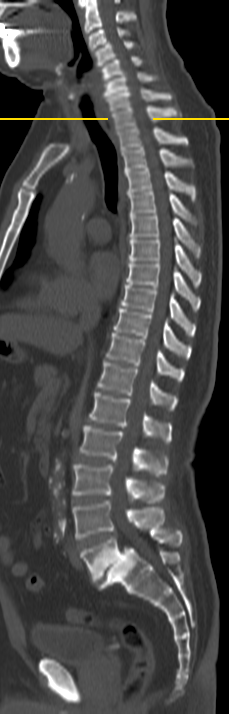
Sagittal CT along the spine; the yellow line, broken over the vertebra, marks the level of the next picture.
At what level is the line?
Level: T1.
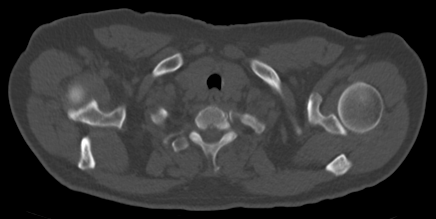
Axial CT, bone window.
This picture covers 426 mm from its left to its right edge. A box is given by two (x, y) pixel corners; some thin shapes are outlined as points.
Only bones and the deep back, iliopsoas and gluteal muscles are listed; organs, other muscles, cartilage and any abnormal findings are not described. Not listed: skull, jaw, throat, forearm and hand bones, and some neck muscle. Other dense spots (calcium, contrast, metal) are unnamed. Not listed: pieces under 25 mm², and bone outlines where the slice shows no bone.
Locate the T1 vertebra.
At (195, 106)-(229, 129) and outline (232, 130) (237, 136) (222, 145) (215, 154) (214, 162) (217, 169) (213, 165) (212, 157) (207, 156) (202, 147) (190, 139) (192, 135) (200, 137) (204, 143) (217, 143) (225, 133).
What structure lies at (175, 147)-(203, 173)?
Right deep back muscles.
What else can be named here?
Right humerus: (67, 85)-(86, 102)
Right clavicle: (153, 52)-(183, 76)
Right 1st rib: (152, 109)-(167, 123)
Left 1st rib: (241, 115)-(264, 132)
Right scapula: outline (85, 95) (93, 97) (104, 112) (119, 107) (123, 107) (125, 112) (119, 128) (98, 129) (92, 135) (91, 150) (95, 161) (92, 169) (78, 166) (81, 140) (89, 130) (66, 112) (69, 103)
Part of T2: (172, 137)-(187, 151) and (190, 132)-(200, 136)
Left deep back muscles: (218, 146)-(246, 174)
Left scapula: (307, 94)-(351, 135) and (325, 153)-(350, 176)
Right 2nd rib: (164, 134)-(173, 142)
Left clavicle: (249, 59)-(280, 92)
Left humerus: (337, 82)-(382, 133)